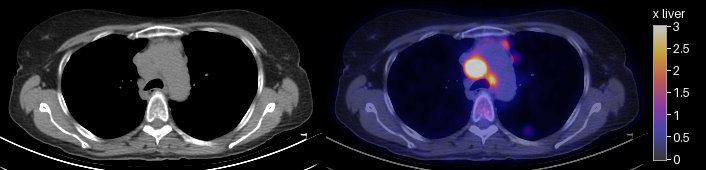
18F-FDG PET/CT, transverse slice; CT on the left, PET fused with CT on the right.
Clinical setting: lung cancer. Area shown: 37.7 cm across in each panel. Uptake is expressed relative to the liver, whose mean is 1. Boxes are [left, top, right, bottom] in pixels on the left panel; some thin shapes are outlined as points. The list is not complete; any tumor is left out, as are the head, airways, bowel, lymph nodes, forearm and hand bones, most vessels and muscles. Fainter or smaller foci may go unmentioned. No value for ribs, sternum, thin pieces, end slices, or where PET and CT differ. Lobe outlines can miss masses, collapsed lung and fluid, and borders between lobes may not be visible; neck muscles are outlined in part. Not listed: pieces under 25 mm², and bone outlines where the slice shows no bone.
The slice passes through the chest.
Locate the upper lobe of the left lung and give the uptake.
At [179, 32, 256, 136]; about 0.1 x liver.
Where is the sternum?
At [135, 26, 182, 37].
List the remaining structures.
Lower lobe of the right lung: [99, 128, 132, 137]
Lower lobe of the left lung: [172, 109, 215, 138]
Vertebra: [146, 94, 167, 121] and [143, 126, 170, 142]; about 0.9 x liver
Left ribs: [206, 28, 215, 31] and [245, 42, 255, 54] and [258, 74, 262, 92] and [237, 108, 252, 129] and [171, 124, 204, 144]
Upper lobe of the right lung: [63, 36, 145, 135]; about 0.2 x liver
Right ribs: [94, 33, 107, 40] and [59, 54, 69, 74] and [59, 94, 67, 114] and [77, 126, 97, 140]
Aorta: [156, 46, 188, 100]; about 0.6 x liver
Right scapula: [40, 103, 88, 147]
Left paraspinal muscles: [161, 134, 183, 150]; about 0.3 x liver
Right paraspinal muscles: [130, 134, 154, 149]; about 0.3 x liver
Left scapula: [229, 103, 274, 147]
A focus of increased uptake lies in the chest, near the midline, next to the aorta, at [137, 54, 169, 86]; peak above the display maximum of 3 x liver. A focus of increased uptake lies in the chest, left of the midline, next to the upper lobe of the left lung, at [177, 40, 182, 48]; up to 1.8 x liver.